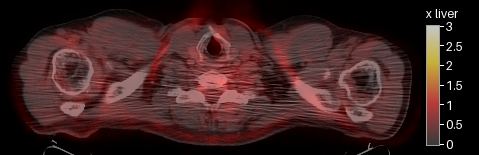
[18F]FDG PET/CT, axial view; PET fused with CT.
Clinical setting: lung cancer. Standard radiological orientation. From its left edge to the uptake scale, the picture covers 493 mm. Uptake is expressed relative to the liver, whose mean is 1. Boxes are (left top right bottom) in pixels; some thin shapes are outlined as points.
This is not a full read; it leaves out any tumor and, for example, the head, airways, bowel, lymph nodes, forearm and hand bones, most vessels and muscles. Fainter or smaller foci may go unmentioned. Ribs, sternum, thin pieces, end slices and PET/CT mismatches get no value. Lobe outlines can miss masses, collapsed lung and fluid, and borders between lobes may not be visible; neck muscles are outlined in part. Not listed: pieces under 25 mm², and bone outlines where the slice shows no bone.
Lower neck.
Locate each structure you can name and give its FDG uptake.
Left thyroid lobe: (230 47 236 60). The right thyroid lobe is at (188 47 197 61). Left deep back muscles (part) (218 104 244 128): mean uptake 0.5 times the liver's. Right deep back muscles (part), (177 104 204 126), mean uptake 0.2 times the liver's. The left clavicle is at (294 79 338 110), mean uptake 0.5 times the liver's. Right clavicle, (107 72 143 101), mean uptake 0.3 times the liver's. The left humerus is at (339 60 381 106), mean uptake 0.2 times the liver's. Right humerus, (52 49 93 95), mean uptake 0.3 times the liver's. Left scapula, (343 98 371 120) and (324 70 328 76), mean uptake 0.3 times the liver's. Right scapula (61 102 83 115): mean uptake 0.4 times the liver's. The vertebrae (parts of two levels) are at (195 71 228 87) and (176 90 204 103) and (219 90 247 104) and (205 104 216 109), mean uptake 0.7 times the liver's. Right rib: (170 88 180 95).